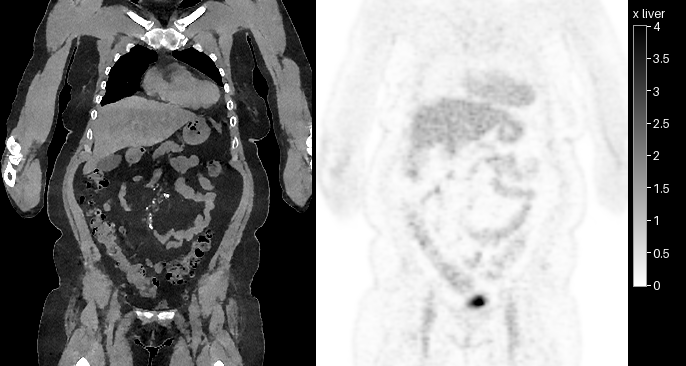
FDG PET/CT, coronal reformat; CT on the left, PET in inverted gray scale on the right.
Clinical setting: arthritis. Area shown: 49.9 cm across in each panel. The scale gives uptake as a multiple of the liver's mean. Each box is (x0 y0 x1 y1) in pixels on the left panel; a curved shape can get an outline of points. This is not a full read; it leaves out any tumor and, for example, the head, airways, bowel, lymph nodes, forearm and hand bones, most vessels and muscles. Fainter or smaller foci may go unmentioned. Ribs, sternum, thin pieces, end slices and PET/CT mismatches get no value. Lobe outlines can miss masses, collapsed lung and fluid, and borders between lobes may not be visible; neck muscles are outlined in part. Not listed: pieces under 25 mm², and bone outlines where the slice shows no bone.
The plane lies in the front part of the trunk.
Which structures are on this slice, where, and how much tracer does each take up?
The urinary bladder is at (159 304 165 308). Gallbladder (97 154 120 170): mean uptake 0.4 times the liver's. The liver is at (82 95 196 173), mean uptake on this slice 1.0 times the whole liver's mean. Right middle lobe (100 65 146 103): mean uptake 0.2 times the liver's. Left upper lobe outline 190,46 209,55 220,72 221,83 223,84 218,83 206,71 196,68 195,65 172,53 173,50 182,50: mean uptake 0.2 times the liver's. Right upper lobe, (112 44 156 65), mean uptake 0.2 times the liver's. The pancreas is at (152 140 183 158), mean uptake 0.5 times the liver's. The stomach is at (182 117 209 143), mean uptake 0.9 times the liver's. The myocardium is at (192 80 218 106). Right atrium (143 71 167 93): mean uptake 0.7 times the liver's. Left ventricle: (204 89 213 99). The right ventricle is at (158 66 199 108), mean uptake 0.7 times the liver's. Left external iliac or femoral artery at (191 294 198 314). Right femoral artery at (110 291 116 315). Left femoral vein: (188 304 194 318). Right femoral vein: (115 304 119 314). Left iliopsoas (200 270 216 314): mean uptake 0.2 times the liver's. Right iliopsoas, (93 274 109 306), mean uptake 0.2 times the liver's. Left pubic bone near the pubic tubercle: (157 312 173 318). Right pubic bone near the pubic tubercle: (136 311 151 318). The left clavicle is at outline 200,5 205,5 204,10 188,23 183,30 177,29 175,20 189,14, mean uptake 0.3 times the liver's. Right clavicle at outline 127,9 142,16 144,19 153,21 153,25 146,29 127,13. The left femur is at (212 357 224 365). The right femur is at (75 356 89 365). The left humerus is at (306 125 311 146). The right humerus is at (6 135 20 154), mean uptake 0.3 times the liver's. Sternum at (147 29 179 49). Right ribs at (127 44 134 51) and (115 54 119 61) and (105 67 109 74) and (101 81 105 89) and (96 96 101 103) and (91 111 95 119) and (87 129 91 138). Left ribs: (192 45 201 51) and (210 54 215 60) and (218 69 223 75) and (224 84 228 91) and (227 101 231 109) and (230 116 234 126) and (232 137 237 148).
Increased uptake in or close to the urinary bladder lies at (153 296 168 306); peak above 4 times the liver's mean, the top of the scale. The bladder's area of uptake on PET is larger than its outline on the CT.